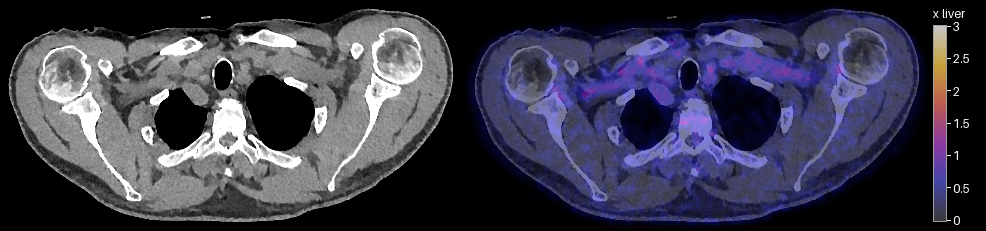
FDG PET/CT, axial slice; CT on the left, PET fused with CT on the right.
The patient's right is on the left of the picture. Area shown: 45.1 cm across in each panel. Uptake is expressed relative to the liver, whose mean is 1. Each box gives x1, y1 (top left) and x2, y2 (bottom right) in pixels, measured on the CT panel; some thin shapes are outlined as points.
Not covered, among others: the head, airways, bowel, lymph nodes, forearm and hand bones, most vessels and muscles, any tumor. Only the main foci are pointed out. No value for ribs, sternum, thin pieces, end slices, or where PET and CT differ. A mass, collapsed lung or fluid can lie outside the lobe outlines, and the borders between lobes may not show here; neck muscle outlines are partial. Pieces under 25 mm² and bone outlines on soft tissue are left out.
Lower neck and top of the chest.
Anatomy and uptake:
Left upper lobe: x1=246 y1=74 x2=315 y2=151; mean uptake 0.1 times the liver's
Right upper lobe: x1=153 y1=87 x2=207 y2=151; mean uptake 0.1 times the liver's
Right thyroid lobe: x1=210 y1=55 x2=222 y2=63
Left deep back muscles: x1=233 y1=155 x2=261 y2=180; mean uptake 0.4 times the liver's
Right deep back muscles: x1=190 y1=153 x2=223 y2=183; mean uptake 0.4 times the liver's
Left clavicle: x1=240 y1=31 x2=293 y2=47; mean uptake 0.5 times the liver's
Right clavicle: x1=164 y1=37 x2=215 y2=54; mean uptake 0.5 times the liver's
Left humerus: x1=371 y1=28 x2=422 y2=85; mean uptake 0.2 times the liver's
Right humerus: x1=41 y1=44 x2=92 y2=103; mean uptake 0.1 times the liver's
Left scapula: outline 372,72 398,84 401,91 382,104 370,134 358,154 339,170 335,188 331,191 329,184 337,170 356,152 368,131 371,114 366,91 and x1=354 y1=44 x2=361 y2=53; mean uptake 0.4 times the liver's
Right scapula: outline 87,89 98,107 93,126 95,142 107,163 140,196 138,200 128,200 124,184 107,168 98,150 91,145 81,121 62,111 62,104 77,98 and x1=102 y1=61 x2=109 y2=68; mean uptake 0.4 times the liver's
Vertebrae (parts of two levels): x1=213 y1=101 x2=245 y2=134 and x1=195 y1=132 x2=258 y2=161; mean uptake 0.7 times the liver's
Right ribs: x1=150 y1=88 x2=168 y2=103 and x1=141 y1=125 x2=151 y2=143 and outline 208,129 212,130 209,139 203,140 193,154 182,158 178,163 164,166 156,160 159,156 180,152 189,147 206,134
Left ribs: x1=284 y1=76 x2=306 y2=89 and x1=316 y1=105 x2=326 y2=131 and outline 246,130 269,150 293,158 298,156 302,158 302,163 289,168 260,156 256,146 246,139